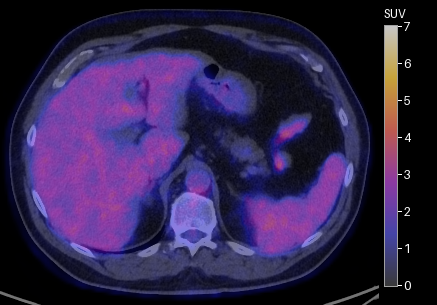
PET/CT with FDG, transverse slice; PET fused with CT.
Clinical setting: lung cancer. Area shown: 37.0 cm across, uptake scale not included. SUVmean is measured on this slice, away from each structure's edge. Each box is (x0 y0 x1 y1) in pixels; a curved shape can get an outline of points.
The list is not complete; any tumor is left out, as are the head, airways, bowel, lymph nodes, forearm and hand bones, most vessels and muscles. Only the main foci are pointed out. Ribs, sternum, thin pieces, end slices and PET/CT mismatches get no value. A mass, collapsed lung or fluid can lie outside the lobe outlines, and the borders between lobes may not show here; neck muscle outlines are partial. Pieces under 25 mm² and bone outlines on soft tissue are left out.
The slice passes through the abdomen.
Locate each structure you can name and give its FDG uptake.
Left adrenal gland: (228 183 236 195). The right adrenal gland is at (143 181 153 203). Liver (34 47 213 248): SUVmean 2.4. Right lower lobe at (137 232 161 248). The pancreas is at (231 136 265 171), SUVmean 0.8, well below the liver. Spleen, (246 152 344 251), SUVmean 2.6, similar to the liver. Stomach, (197 61 256 115), SUVmean 1.3, below the liver. Aorta (185 167 210 192): SUVmean 1.9, below the liver. The inferior vena cava is at (148 158 170 177), SUVmean 2.2, similar to the liver. Portal and splenic vein at (119 126 141 142) and (246 166 259 174). Left deep back muscles, (197 250 273 277), SUVmean 0.5. Right deep back muscles (112 250 187 277): SUVmean 0.5. Vertebra, (167 193 216 253), SUVmean 1.6. Right ribs: (53 80 62 87) and (27 126 34 146) and (33 192 46 216) and (72 244 93 256) and (139 244 158 255). The left ribs are at (339 110 347 125) and (345 165 352 186) and (302 233 320 246) and (229 242 252 254).